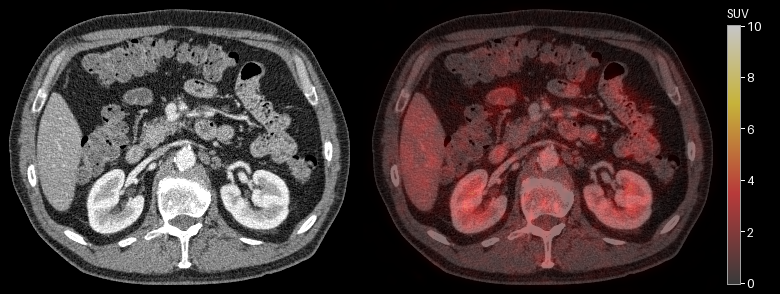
FDG PET/CT, axial view; left: CT; right: fused PET/CT.
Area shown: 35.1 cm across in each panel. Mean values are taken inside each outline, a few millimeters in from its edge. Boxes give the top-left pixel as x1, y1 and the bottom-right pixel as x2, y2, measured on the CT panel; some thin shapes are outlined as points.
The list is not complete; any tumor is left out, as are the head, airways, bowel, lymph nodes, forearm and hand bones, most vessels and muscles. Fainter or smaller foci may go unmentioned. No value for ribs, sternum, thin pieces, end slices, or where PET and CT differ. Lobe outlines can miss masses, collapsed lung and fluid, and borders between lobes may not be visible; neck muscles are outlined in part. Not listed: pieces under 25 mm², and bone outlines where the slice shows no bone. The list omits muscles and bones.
Abdomen.
[{"structure": "left kidney", "location": "x1=220 y1=170 x2=289 y2=228", "uptake": "SUVmean 2.6"}, {"structure": "right kidney", "location": "x1=88 y1=169 x2=144 y2=233", "uptake": "SUVmean 2.6"}, {"structure": "liver", "location": "x1=36 y1=92 x2=82 y2=211", "uptake": "SUVmean 1.9"}, {"structure": "pancreas", "location": "x1=140 y1=118 x2=176 y2=145", "uptake": "SUVmean 1.2"}, {"structure": "aorta", "location": "x1=174 y1=147 x2=195 y2=169", "uptake": "SUVmean 2.2"}, {"structure": "inferior vena cava", "location": "x1=151 y1=149 x2=164 y2=157"}]